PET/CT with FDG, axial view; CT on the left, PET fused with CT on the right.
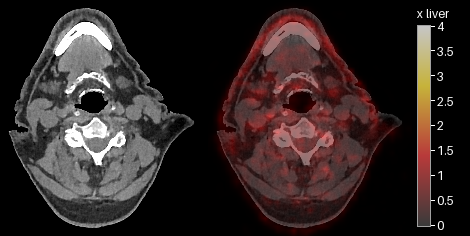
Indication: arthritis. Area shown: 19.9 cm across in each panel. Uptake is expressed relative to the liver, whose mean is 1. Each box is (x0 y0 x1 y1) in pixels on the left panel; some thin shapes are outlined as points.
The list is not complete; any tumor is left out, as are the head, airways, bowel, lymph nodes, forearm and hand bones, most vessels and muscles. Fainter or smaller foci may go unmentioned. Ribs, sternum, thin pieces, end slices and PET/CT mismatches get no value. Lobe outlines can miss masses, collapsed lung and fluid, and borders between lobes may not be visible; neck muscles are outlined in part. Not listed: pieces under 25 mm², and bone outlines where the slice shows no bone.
Level of the middle cervical spine.
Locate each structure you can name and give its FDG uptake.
The cervical vertebrae (parts of two levels) are at (82 118 105 137) and (66 129 82 143) and outline 117,132 122,132 124,135 124,143 121,146 112,145 102,155 101,163 97,165 91,152 99,153 104,150 109,143 109,139 113,138 and (65 136 81 146), mean uptake 0.6 times the liver's.